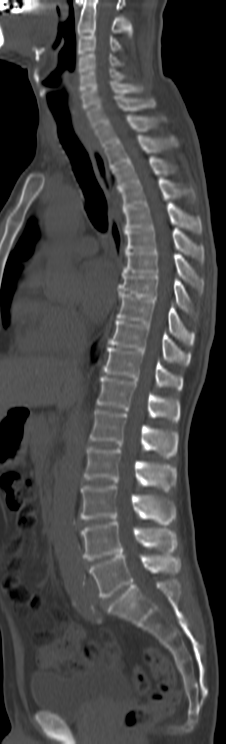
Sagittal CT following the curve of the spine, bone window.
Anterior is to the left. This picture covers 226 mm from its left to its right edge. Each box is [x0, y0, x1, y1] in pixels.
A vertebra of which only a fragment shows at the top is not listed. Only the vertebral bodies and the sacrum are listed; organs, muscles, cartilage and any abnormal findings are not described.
The vertebral bodies shown are:
C2: [78, 0, 98, 35] (only partly shown)
C3: [78, 36, 95, 51]
C4: [78, 55, 95, 71]
C5: [79, 73, 95, 89]
C6: [82, 90, 98, 106]
C7: [88, 108, 104, 125]
T1: [97, 124, 114, 143]
T2: [105, 145, 126, 164]
T3: [114, 165, 136, 185]
T4: [121, 185, 145, 206]
T5: [125, 207, 151, 227]
T6: [127, 229, 154, 248]
T7: [127, 252, 157, 272]
T8: [123, 276, 157, 298]
T9: [120, 297, 154, 323]
T10: [113, 322, 148, 350]
T11: [107, 351, 140, 376]
T12: [98, 378, 134, 407]
L1: [91, 411, 125, 440]
L2: [85, 447, 119, 477]
L3: [82, 486, 116, 518]
L4: [82, 522, 120, 558]
L5: [92, 555, 130, 596]
Sacrum and coccyx: [107, 582, 206, 731]